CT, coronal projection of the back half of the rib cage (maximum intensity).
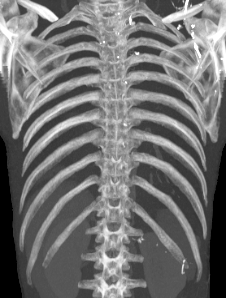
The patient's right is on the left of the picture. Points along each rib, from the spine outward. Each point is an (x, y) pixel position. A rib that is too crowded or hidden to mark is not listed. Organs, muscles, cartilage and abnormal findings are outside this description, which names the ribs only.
Right 1st rib: (79, 8)
Left 1st rib: (137, 6)
Right 2nd rib: (80, 18) (41, 36)
Left 2nd rib: (138, 15) (182, 37)
Right 3rd rib: (82, 30) (61, 37)
Left 3rd rib: (139, 26)
Right 4th rib: (83, 45)
Left 4th rib: (141, 41) (163, 46)
Right 5th rib: (85, 62) (64, 69)
Left 5th rib: (143, 57)
Right 6th rib: (86, 80) (65, 87) (44, 98)
Left 6th rib: (144, 75) (165, 78)
Right 7th rib: (86, 97) (65, 105) (45, 117)
Left 7th rib: (144, 96) (165, 99) (186, 111)
Right 8th rib: (87, 117) (66, 124) (45, 140)
Left 8th rib: (145, 115) (166, 121) (187, 134)
Right 9th rib: (87, 138) (66, 149) (45, 165)
Left 9th rib: (145, 136) (166, 145) (187, 160)
Right 10th rib: (87, 160) (65, 173) (43, 195)
Left 10th rib: (145, 158) (166, 168) (185, 186)
Right 11th rib: (85, 183) (64, 200)
Left 11th rib: (144, 183) (164, 198) (184, 223)
Right 12th rib: (84, 214) (63, 236) (43, 264)
Left 12th rib: (143, 214) (163, 236) (183, 260)